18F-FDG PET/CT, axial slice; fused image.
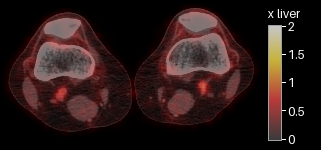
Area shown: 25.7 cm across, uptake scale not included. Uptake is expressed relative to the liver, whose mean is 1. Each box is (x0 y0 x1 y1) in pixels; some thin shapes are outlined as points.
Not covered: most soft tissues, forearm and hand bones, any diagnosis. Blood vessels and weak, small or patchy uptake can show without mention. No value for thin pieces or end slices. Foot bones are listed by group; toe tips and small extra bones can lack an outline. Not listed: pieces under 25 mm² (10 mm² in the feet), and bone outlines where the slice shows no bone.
Level of the knees.
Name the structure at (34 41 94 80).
Right femur, mean uptake 0.1 times the liver's.
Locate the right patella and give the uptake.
At (45 18 79 38); mean uptake 0.1 times the liver's.
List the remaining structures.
Left femur: (166 33 229 74); mean uptake 0.1 times the liver's
Left patella: (179 12 216 31); mean uptake 0.1 times the liver's